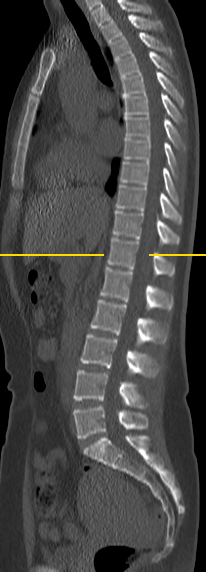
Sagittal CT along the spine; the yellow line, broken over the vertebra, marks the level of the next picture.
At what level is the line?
The line runs through the body of T12.
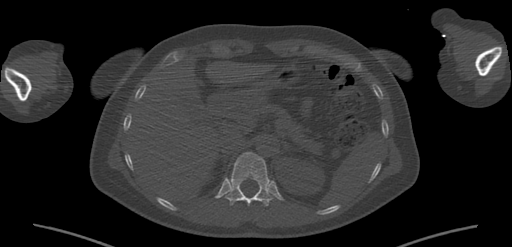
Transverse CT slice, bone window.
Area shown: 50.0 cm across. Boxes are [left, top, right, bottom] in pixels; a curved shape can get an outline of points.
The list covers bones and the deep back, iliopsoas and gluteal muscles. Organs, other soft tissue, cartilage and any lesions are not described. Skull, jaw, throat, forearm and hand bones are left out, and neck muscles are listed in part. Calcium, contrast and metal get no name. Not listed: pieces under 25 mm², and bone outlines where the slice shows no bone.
T12 vertebra: [226, 153, 271, 206]. Left 8th rib: [372, 83, 382, 98]. Left 9th rib: [381, 120, 388, 136]. Left 10th rib at [368, 163, 380, 182]. The left 11th rib is at [317, 205, 339, 213]. The left 12th rib is at [269, 182, 283, 199]. Right 7th rib: [163, 51, 177, 64]. Right 8th rib: [135, 85, 145, 98]. The right 9th rib is at [124, 114, 131, 129]. Right 10th rib: [124, 153, 133, 170]. The right 11th rib is at [157, 197, 176, 210]. Right 12th rib: [215, 179, 230, 197]. Left humerus: [475, 46, 502, 76]. The right humerus is at [4, 67, 31, 101]. Left deep back muscles: [252, 202, 310, 226]. Right deep back muscles at [189, 200, 245, 224].